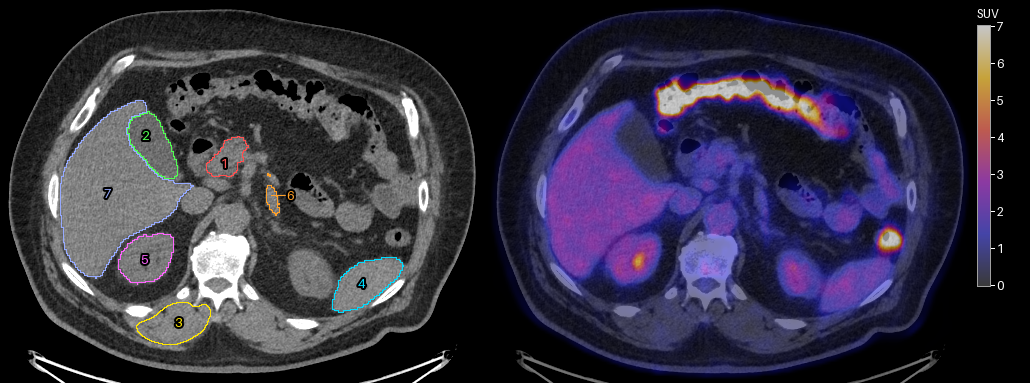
FDG PET/CT, transverse slice; left: CT; right: fused PET/CT.
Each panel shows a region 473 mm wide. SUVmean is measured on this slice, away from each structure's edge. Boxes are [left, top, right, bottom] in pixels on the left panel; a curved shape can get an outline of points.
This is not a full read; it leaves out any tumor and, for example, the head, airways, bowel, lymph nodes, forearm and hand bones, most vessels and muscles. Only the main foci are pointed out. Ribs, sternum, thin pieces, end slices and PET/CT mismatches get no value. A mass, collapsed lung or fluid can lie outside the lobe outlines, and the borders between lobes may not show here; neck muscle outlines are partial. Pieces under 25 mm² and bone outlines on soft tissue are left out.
The slice passes through the abdomen.
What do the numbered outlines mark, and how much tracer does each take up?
1: pancreas, SUVmean 1.6
2: gallbladder, SUVmean 0.4
3: right deep back muscles, SUVmean 0.5
4: spleen, SUVmean 2.0
5: right kidney, SUVmean 2.8
6: portal and splenic vein
7: liver, SUVmean 2.3
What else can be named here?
Left adrenal gland: [269, 220, 294, 235]
Left kidney: [287, 250, 331, 298]; SUVmean 2.3
Aorta: [215, 203, 250, 232]; SUVmean 1.8
Inferior vena cava: [181, 187, 213, 213]; SUVmean 1.7
Left deep back muscles: [223, 304, 294, 348]; SUVmean 0.4
Vertebra: [191, 236, 247, 307]; SUVmean 1.4
Right ribs: [71, 98, 93, 130] and [49, 175, 57, 216] and [63, 264, 92, 294] and [177, 288, 188, 298] and [126, 307, 151, 315]
Left ribs: [419, 182, 428, 210] and [372, 280, 403, 305] and [242, 284, 257, 299] and [287, 319, 317, 328]
On PET there is increased uptake at [145, 254, 155, 267], in or next to the right kidney (peak SUV 5.6 in this picture).
There is also increased uptake at [391, 228, 413, 250] (peak above SUV 7, the top of the scale), outside the named organs. Uptake is also increased at [168, 78, 332, 124] (peak above SUV 7, the top of the scale).